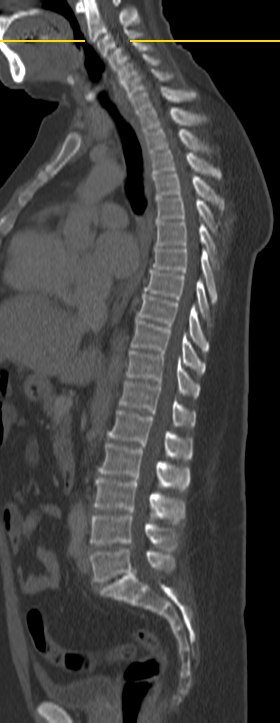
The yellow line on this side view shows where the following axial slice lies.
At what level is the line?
The line crosses the C3 vertebral body.
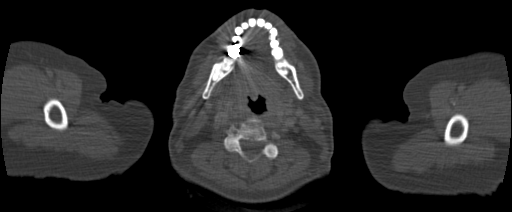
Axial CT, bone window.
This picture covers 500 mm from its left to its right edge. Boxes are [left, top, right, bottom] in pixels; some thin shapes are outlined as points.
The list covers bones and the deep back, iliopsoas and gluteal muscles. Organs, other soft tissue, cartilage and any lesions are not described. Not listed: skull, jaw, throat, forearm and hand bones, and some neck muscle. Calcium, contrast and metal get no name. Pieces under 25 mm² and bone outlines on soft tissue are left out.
Anatomy:
- Part of C2: [249, 117, 258, 122]
- C3 vertebra: [224, 123, 266, 155] and [262, 143, 272, 156] and [272, 133, 278, 138]
- Part of C4: [270, 145, 277, 158]
- Left humerus: [444, 113, 468, 147]
- Right humerus: [43, 98, 67, 131]